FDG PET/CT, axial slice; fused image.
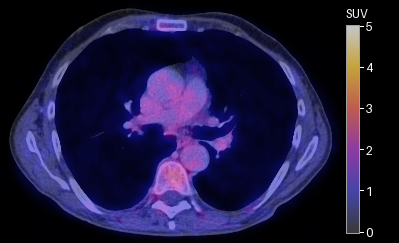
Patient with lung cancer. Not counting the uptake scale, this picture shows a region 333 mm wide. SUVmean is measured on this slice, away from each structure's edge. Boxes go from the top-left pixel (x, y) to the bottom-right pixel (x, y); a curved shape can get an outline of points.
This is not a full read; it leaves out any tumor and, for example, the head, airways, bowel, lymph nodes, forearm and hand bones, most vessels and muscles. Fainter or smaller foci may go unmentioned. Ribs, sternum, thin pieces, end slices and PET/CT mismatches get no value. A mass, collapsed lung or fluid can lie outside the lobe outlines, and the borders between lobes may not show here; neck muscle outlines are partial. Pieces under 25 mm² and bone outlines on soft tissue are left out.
Thoracic level.
[{"structure": "left lower lobe", "location": "(193, 145) to (278, 209)", "uptake": "SUVmean 0.4"}, {"structure": "right lower lobe", "location": "(79, 139) to (175, 209)", "uptake": "SUVmean 0.4"}, {"structure": "left upper lobe", "location": "(176, 32) to (297, 171)", "uptake": "SUVmean 0.4"}, {"structure": "right upper lobe", "location": "(55, 30) to (189, 183)", "uptake": "SUVmean 0.4"}, {"structure": "aorta", "location": "(147, 67) to (183, 100) and (181, 144) to (209, 172)", "uptake": "SUVmean 1.6"}, {"structure": "pulmonary artery", "location": "(138, 78) to (206, 124) and (219, 135) to (232, 149)", "uptake": "SUVmean 1.7"}, {"structure": "left deep back muscles", "location": "(178, 212) to (217, 229)", "uptake": "SUVmean 1.1"}, {"structure": "right deep back muscles", "location": "(135, 212) to (166, 228)", "uptake": "SUVmean 1.0"}, {"structure": "left scapula", "location": "(296, 137) to (317, 168)"}, {"structure": "right scapula", "location": "outline (29, 132) (34, 137) (43, 163) (53, 175) (67, 184) (67, 188) (63, 187) (49, 174) (38, 155) (28, 147) (26, 137)"}, {"structure": "sternum", "location": "(156, 19) to (186, 30)"}, {"structure": "vertebrae (parts of two levels)", "location": "(155, 161) to (189, 194) and (152, 202) to (189, 217) and (168, 221) to (174, 228)", "uptake": "SUVmean 2.1"}, {"structure": "right ribs", "location": "(53, 65) to (66, 86) and (48, 102) to (54, 118) and (53, 132) to (60, 160) and (70, 179) to (101, 214)"}, {"structure": "left ribs", "location": "(281, 62) to (294, 84) and (298, 101) to (304, 115) and (293, 125) to (300, 148) and (253, 164) to (288, 209) and (190, 191) to (199, 208)"}]